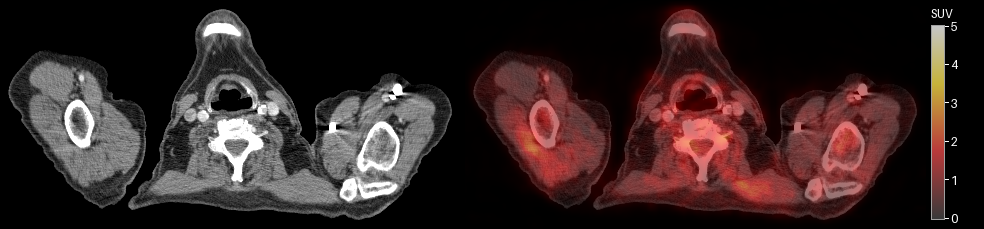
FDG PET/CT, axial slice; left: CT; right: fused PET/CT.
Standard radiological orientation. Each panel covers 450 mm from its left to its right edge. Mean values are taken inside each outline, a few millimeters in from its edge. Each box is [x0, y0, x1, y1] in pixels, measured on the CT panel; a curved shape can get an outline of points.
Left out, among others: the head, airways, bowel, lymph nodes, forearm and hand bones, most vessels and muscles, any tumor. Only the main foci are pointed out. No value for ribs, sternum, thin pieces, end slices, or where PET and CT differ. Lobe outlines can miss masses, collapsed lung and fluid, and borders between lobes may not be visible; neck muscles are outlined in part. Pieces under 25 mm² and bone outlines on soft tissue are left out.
Level of the middle cervical spine.
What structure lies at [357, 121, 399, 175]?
Left humerus, SUVmean 1.4.
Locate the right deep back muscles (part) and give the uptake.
At [202, 161, 226, 182]; SUVmean 1.3.
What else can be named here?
Left scapula: [355, 172, 396, 198]; SUVmean 0.7
Cervical vertebrae (parts of three levels): [223, 118, 242, 126] and outline 220,121 228,130 239,129 245,121 255,127 252,134 258,135 265,130 253,141 262,144 261,148 249,151 242,161 241,180 232,179 234,166 228,157 209,148 209,137 219,136 and [254, 138, 262, 143]
Right humerus: [65, 99, 93, 148]; SUVmean 1.4
Left deep back muscles (part): [246, 158, 268, 183]; SUVmean 1.3
Left clavicle: [340, 178, 356, 199]; SUVmean 1.2